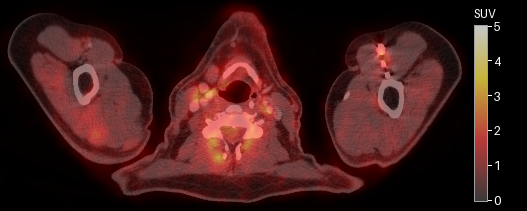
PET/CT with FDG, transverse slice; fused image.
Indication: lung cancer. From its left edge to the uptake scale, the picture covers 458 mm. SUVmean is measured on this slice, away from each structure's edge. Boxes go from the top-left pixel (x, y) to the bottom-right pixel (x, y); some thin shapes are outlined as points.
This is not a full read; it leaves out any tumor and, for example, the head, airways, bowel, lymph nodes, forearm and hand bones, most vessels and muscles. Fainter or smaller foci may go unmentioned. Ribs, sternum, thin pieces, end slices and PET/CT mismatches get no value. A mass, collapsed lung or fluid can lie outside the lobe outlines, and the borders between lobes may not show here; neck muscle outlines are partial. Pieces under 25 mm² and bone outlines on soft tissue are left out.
Level of the middle cervical spine.
Left paraspinal muscles (part): (244, 152) to (252, 161). Left humerus, (378, 75) to (403, 118), mean SUV 0.4. The right humerus is at (73, 64) to (98, 105), mean SUV 0.6. The cervical vertebrae (parts of two levels) are at (227, 105) to (240, 110) and (203, 112) to (262, 137) and (255, 120) to (263, 124) and (235, 145) to (240, 159).